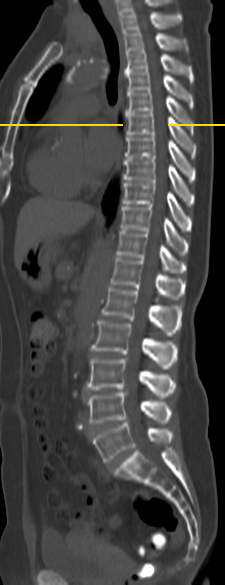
Sagittal CT along the spine; the yellow line, broken over the vertebra, marks the level of the next picture.
Level: T6.
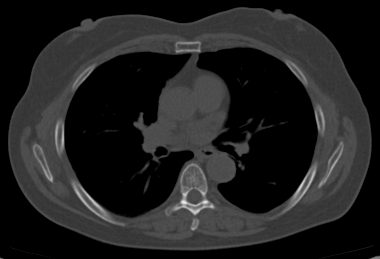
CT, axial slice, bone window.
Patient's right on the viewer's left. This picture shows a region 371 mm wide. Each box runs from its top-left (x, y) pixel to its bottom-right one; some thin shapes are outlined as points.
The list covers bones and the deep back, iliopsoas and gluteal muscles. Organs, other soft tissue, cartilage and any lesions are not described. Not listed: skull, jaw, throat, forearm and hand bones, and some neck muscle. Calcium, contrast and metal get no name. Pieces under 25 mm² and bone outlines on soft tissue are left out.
On this slice:
- Part of T5: (191, 218) to (198, 229)
- T6 vertebra: outline (189, 164) (196, 164) (204, 173) (207, 184) (205, 199) (221, 209) (217, 211) (205, 206) (194, 214) (182, 206) (168, 216) (166, 207) (182, 199) (180, 176)
- Sternum: (174, 41) to (201, 52)
- Left scapula: (319, 142) to (343, 186)
- Right scapula: (33, 144) to (52, 181)
- Left deep back muscles: (200, 210) to (239, 231)
- Right deep back muscles: (155, 210) to (190, 232)
- Right ribs: (72, 66) to (93, 89) and (55, 120) to (64, 157) and outline (74, 181) (110, 215) (112, 220) (124, 225) (109, 222) (89, 209) (75, 192) (72, 185)
- Left ribs: (286, 61) to (307, 85) and (316, 106) to (324, 135) and outline (314, 164) (316, 166) (315, 174) (304, 194) (295, 205) (277, 216) (286, 208) (292, 195) (297, 191)